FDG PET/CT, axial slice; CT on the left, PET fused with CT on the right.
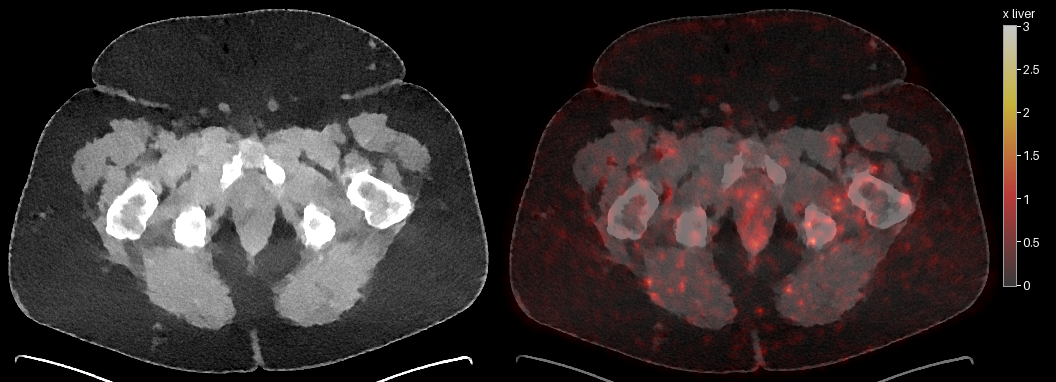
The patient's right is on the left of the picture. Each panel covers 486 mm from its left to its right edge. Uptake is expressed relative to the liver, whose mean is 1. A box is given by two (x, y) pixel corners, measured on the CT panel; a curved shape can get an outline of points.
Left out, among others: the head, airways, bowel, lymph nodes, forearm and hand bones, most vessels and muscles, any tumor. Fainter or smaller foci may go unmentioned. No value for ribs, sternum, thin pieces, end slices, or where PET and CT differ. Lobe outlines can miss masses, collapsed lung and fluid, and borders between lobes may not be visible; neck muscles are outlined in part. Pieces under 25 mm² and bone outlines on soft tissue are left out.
Pelvic level.
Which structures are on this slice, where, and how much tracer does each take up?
The left gluteus maximus is at (280, 236)-(388, 322), mean uptake 0.2 times the liver's. Right gluteus maximus, (113, 246)-(229, 324), mean uptake 0.2 times the liver's. Left iliopsoas, (346, 153)-(366, 169), mean uptake 0.2 times the liver's. The right iliopsoas is at (140, 166)-(155, 179). Left ischium (304, 207)-(335, 246): mean uptake 0.4 times the liver's. Left pubic bone (262, 156)-(284, 186): mean uptake 0.2 times the liver's. Right ischium (173, 209)-(204, 247): mean uptake 0.2 times the liver's. Right pubic bone (221, 153)-(243, 186): mean uptake 0.2 times the liver's. Left femur, (348, 170)-(410, 227), mean uptake 0.3 times the liver's. Right femur, (105, 179)-(157, 238), mean uptake 0.2 times the liver's.